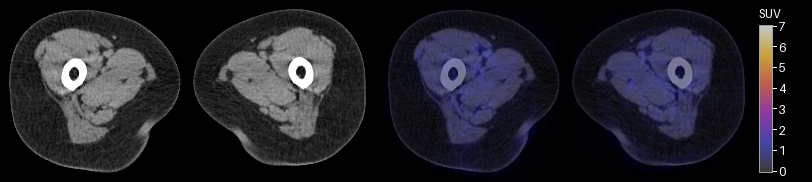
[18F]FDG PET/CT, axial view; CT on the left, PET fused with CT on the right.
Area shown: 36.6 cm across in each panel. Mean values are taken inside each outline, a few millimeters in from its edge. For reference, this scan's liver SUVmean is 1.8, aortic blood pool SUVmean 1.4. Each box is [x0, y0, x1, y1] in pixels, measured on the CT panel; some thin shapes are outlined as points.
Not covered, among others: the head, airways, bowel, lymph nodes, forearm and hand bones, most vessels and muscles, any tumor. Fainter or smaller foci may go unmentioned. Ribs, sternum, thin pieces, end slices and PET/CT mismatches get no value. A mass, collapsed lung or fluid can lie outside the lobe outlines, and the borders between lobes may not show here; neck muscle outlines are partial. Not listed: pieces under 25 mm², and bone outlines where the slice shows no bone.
Upper thighs.
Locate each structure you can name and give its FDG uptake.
On this slice:
- Left gluteus maximus: [295, 102, 313, 127]; mean SUV 0.6
- Right gluteus maximus: [68, 108, 100, 141]; mean SUV 0.6
- Left femur: [288, 57, 313, 88]; mean SUV 0.5
- Right femur: [61, 58, 86, 90]; mean SUV 0.6